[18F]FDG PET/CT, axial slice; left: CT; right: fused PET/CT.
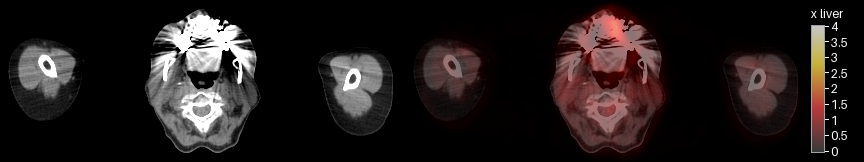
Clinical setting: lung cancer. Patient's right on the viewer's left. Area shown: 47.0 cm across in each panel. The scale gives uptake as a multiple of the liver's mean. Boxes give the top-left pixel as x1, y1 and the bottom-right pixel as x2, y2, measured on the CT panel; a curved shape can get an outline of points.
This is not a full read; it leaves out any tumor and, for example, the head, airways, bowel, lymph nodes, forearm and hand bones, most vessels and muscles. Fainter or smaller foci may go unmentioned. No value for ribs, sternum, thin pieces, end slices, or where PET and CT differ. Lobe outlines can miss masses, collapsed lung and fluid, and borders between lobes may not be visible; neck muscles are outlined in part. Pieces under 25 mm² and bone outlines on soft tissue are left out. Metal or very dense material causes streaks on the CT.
Level of the upper cervical spine.
Left humerus x1=344 y1=68 x2=360 y2=89: mean uptake 0.2 times the liver's. The right humerus is at x1=38 y1=55 x2=55 y2=76, mean uptake 0.3 times the liver's. The cervical vertebra is at x1=182 y1=92 x2=222 y2=131, mean uptake 0.5 times the liver's.
There is a focus of increased uptake at the level of the upper neck, over 4 cm in front of the spine, near the midline (peak uptake 1.7 times the liver's mean), at x1=202 y1=19 x2=215 y2=37.